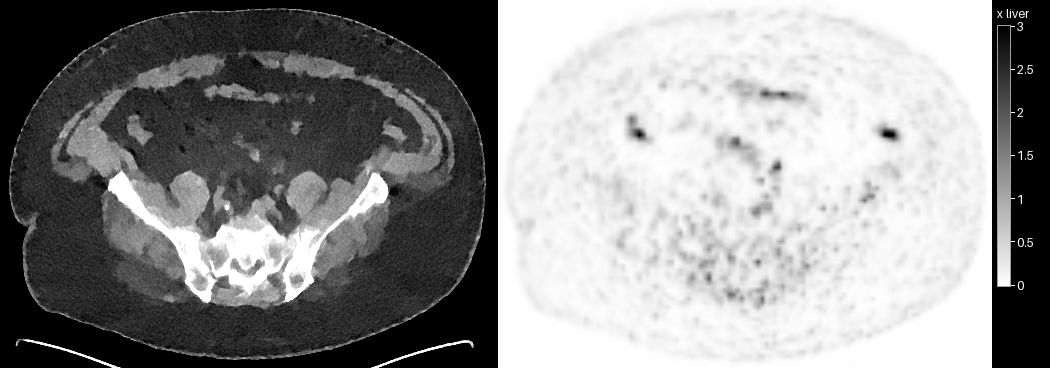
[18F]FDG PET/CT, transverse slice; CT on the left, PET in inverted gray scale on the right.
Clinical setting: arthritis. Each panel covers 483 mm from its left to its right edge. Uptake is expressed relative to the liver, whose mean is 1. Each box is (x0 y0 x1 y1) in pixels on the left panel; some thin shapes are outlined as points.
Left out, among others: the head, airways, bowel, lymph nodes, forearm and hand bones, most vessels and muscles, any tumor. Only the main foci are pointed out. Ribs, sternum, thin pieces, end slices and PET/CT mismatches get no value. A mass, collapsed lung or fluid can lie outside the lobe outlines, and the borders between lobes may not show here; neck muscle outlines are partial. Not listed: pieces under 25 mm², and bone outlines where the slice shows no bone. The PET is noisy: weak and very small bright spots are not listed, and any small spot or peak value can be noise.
Pelvic level.
[{"structure": "left iliac artery", "location": "(274 184 283 193)"}, {"structure": "right iliac artery", "location": "(216 186 224 194)"}, {"structure": "left iliac vein", "location": "(251 200 273 216)", "uptake": "mean uptake 1.0 times the liver's"}, {"structure": "right iliac vein", "location": "(213 195 223 209)"}, {"structure": "left deep back muscles", "location": "(256 280 281 303)", "uptake": "mean uptake 0.7 times the liver's"}, {"structure": "right deep back muscles", "location": "(214 283 244 303)", "uptake": "mean uptake 0.8 times the liver's"}, {"structure": "left gluteus maximus", "location": "(331 274 350 288)"}, {"structure": "right gluteus maximus", "location": "outline 116,263 135,267 162,286 181,289 186,296 178,302 134,288 113,273 111,266", "uptake": "mean uptake 0.2 times the liver's"}, {"structure": "left gluteus medius", "location": "(316 206 386 274)", "uptake": "mean uptake 0.2 times the liver's"}, {"structure": "right gluteus medius", "location": "(104 207 183 274)", "uptake": "mean uptake 0.3 times the liver's"}, {"structure": "left iliopsoas", "location": "(287 169 367 225)", "uptake": "mean uptake 0.2 times the liver's"}, {"structure": "right iliopsoas", "location": "(133 174 207 228)", "uptake": "mean uptake 0.2 times the liver's"}, {"structure": "left ilium", "location": "outline 372,173 379,173 387,183 385,199 341,221 328,232 317,246 311,263 313,281 286,301 283,272 300,250 302,232 324,229 342,216 363,192", "uptake": "mean uptake 0.5 times the liver's"}, {"structure": "right ilium", "location": "outline 120,169 149,212 168,228 193,234 191,248 213,280 207,302 185,284 185,268 174,243 120,201 110,188 111,177", "uptake": "mean uptake 0.5 times the liver's"}, {"structure": "sacrum", "location": "(194 223 299 294)", "uptake": "mean uptake 0.5 times the liver's"}]
Further areas of uptake in the abdomen or pelvis: (384 130 397 138) and (138 130 145 137); brightest of these: peak above 3 times the liver's mean, the top of the scale.